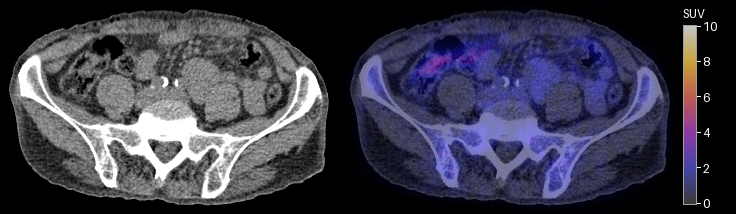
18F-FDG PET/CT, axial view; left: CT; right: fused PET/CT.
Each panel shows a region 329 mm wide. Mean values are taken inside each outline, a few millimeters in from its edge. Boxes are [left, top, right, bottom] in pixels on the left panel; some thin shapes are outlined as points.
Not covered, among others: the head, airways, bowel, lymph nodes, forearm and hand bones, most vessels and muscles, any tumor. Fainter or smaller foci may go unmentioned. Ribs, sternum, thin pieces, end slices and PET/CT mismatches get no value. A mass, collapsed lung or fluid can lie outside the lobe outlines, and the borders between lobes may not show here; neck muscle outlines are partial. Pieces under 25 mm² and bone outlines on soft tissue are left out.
Pelvic level.
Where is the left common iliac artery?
At [174, 78, 187, 88].
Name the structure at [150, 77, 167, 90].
Right common iliac artery.
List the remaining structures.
Sacrum: [103, 112, 227, 179]; mean SUV 1.6
Right iliacus muscle: outline 54,97 61,97 74,106 98,115 101,119 95,122 79,119 63,110; mean SUV 0.7
Left gluteus medius: outline 314,106 318,107 318,117 312,133 304,142 246,173 236,173 237,161 254,143 295,123; mean SUV 0.6
Left gluteus maximus: [231, 166, 273, 191]; mean SUV 0.6
Right gluteus medius: outline 25,100 35,101 75,132 89,148 92,160 86,162 51,142 26,110; mean SUV 0.6
Left psoas muscle: [200, 83, 238, 117]; mean SUV 0.8
Right psoas muscle: [97, 75, 132, 114]; mean SUV 0.7
Right iliac bone: outline 34,54 41,56 41,79 53,101 77,121 102,127 109,153 116,163 115,187 106,186 100,178 94,154 81,133 60,115 20,92 19,72 24,62; mean SUV 1.6
Left iliac bone: outline 299,66 308,68 318,85 318,93 310,108 250,142 233,162 229,179 221,192 215,197 203,197 205,173 227,146 228,136 253,135 280,119 288,110 296,92 296,69; mean SUV 1.7
Left iliac vein: [156, 87, 189, 102]
Left paraspinal muscles: [168, 169, 198, 196]; mean SUV 0.6
Right paraspinal muscles: [122, 161, 155, 193]; mean SUV 0.6
Left iliacus muscle: outline 288,101 289,106 283,116 270,125 247,133 237,134 230,130 231,126 248,118 269,117; mean SUV 0.7
Right gluteus maximus: [63, 158, 93, 180]; mean SUV 0.6
Right common iliac vein: [134, 87, 153, 106]; mean SUV 1.3